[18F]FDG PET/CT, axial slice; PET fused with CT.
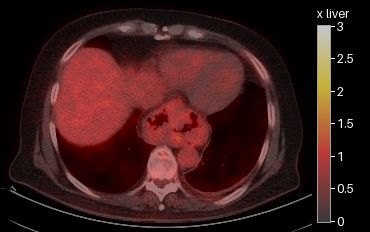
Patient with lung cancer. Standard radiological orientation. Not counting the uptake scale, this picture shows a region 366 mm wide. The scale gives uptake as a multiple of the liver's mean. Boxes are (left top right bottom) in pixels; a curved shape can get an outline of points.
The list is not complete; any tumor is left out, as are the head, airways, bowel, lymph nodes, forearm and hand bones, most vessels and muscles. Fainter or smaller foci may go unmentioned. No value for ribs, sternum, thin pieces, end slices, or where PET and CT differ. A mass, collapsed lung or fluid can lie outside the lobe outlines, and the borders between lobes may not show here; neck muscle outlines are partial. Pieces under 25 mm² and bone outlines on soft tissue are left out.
Lower chest and upper abdomen.
| Structure | Location | Uptake |
|---|---|---|
| liver | (56 48 152 144) | mean uptake on this slice 0.9 times the whole liver's mean |
| lower lobe of the left lung | (185 90 266 194) | about 0.3 x liver |
| lower lobe of the right lung | (57 112 151 191) | about 0.4 x liver |
| middle lobe of the right lung | (89 37 105 45) | - |
| upper lobe of the left lung | (248 86 264 98) | - |
| heart muscle | outline 218,54 235,58 241,65 243,79 236,97 226,107 206,113 188,102 183,86 199,64 | - |
| right atrium | (148 74 166 89) | - |
| left ventricle | (193 61 236 103) | about 0.5 x liver |
| right ventricle | (157 48 217 88) | about 0.6 x liver |
| aorta | (178 145 200 167) | about 0.8 x liver |
| IVC | (135 89 163 108) | about 0.7 x liver |
| left paraspinal muscles | (165 194 199 209) | about 0.3 x liver |
| right paraspinal muscles | (127 193 156 208) | about 0.4 x liver |
| sternum | (157 35 164 38) | - |
| vertebra | (148 149 176 179) and (146 185 176 199) | - |
| right ribs | (61 41 80 62) and (51 83 57 103) and (50 123 57 150) and (67 173 98 197) and (128 175 148 194) | - |
| left ribs | (248 54 267 81) and (268 103 273 127) and (259 141 267 165) and (175 178 187 194) and (214 186 246 204) | - |